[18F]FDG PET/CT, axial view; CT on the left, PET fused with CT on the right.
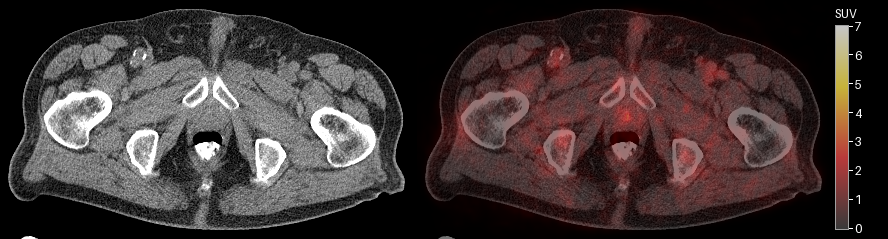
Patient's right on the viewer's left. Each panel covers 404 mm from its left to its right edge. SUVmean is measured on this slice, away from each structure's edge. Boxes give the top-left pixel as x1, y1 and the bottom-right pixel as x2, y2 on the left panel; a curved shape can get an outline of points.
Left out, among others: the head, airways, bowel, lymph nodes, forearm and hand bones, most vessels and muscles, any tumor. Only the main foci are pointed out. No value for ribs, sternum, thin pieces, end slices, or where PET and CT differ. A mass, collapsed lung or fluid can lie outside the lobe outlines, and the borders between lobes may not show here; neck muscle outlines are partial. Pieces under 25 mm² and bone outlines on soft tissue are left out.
Pelvis.
On this slice:
- Right femoral artery: x1=134 y1=50 x2=144 y2=58
- Left gluteus maximus: x1=223 y1=169 x2=378 y2=212; SUVmean 0.7
- Right gluteus maximus: x1=40 y1=146 x2=181 y2=208; SUVmean 0.5
- Left iliopsoas: x1=305 y1=83 x2=330 y2=105; SUVmean 0.7
- Right iliopsoas: x1=97 y1=66 x2=125 y2=89; SUVmean 0.9
- Left ischium: x1=255 y1=138 x2=285 y2=182; SUVmean 1.1
- Left pubic bone: x1=212 y1=76 x2=238 y2=112; SUVmean 1.3
- Right ischium: x1=126 y1=129 x2=158 y2=174; SUVmean 1.1
- Right pubic bone: x1=183 y1=76 x2=207 y2=108; SUVmean 1.1
- Coccyx or lowest sacrum: x1=202 y1=184 x2=208 y2=189
- Left femur: x1=310 y1=107 x2=375 y2=166; SUVmean 0.3
- Right femur: x1=44 y1=90 x2=112 y2=148; SUVmean 0.5